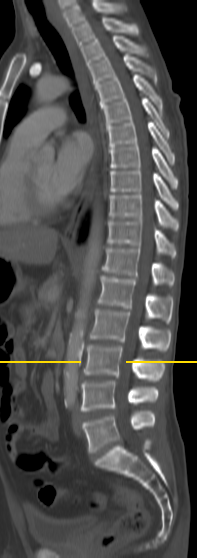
The yellow line on this side view shows where the following axial slice lies.
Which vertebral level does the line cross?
The slice is at L3.
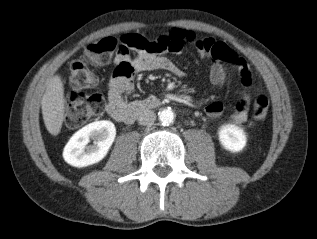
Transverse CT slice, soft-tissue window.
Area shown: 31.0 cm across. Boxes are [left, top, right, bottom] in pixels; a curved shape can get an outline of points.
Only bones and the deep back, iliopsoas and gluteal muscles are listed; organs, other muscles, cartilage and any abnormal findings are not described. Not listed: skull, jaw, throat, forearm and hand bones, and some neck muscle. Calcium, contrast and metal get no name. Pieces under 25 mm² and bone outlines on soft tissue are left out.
L3 vertebra at outline 159,131 178,135 184,148 182,164 206,177 185,176 181,182 168,181 162,194 162,208 160,186 155,181 148,182 144,190 140,188 138,178 119,181 120,177 142,167 140,146 143,139. The left deep back muscles are at [168, 179, 235, 216]. Right deep back muscles: [90, 183, 158, 219]. Left psoas at [185, 129, 213, 168]. Right psoas at [108, 132, 138, 170].